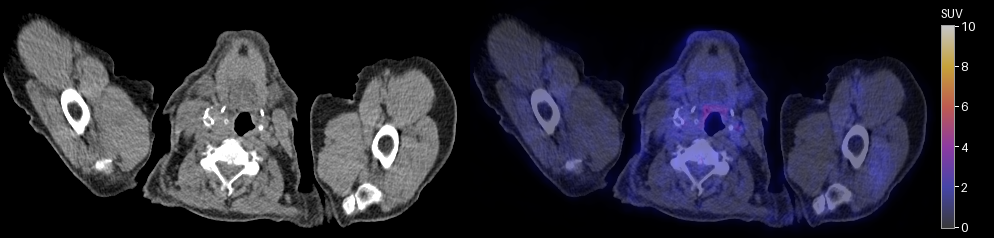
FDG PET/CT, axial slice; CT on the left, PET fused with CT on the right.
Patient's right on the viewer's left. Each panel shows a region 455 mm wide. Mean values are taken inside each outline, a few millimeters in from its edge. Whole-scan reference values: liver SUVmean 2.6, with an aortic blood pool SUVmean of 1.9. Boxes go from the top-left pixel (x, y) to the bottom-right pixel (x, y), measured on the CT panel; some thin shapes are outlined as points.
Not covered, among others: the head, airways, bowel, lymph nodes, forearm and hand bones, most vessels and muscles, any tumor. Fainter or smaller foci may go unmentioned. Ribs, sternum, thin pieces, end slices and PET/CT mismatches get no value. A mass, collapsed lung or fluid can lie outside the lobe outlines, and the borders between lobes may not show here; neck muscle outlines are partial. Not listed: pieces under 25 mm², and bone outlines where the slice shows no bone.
Level of the middle cervical spine.
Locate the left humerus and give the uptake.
At (373, 124) to (398, 167); SUVmean 0.8.
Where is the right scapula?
At (96, 160) to (109, 168).
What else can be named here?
Cervical vertebrae (parts of three levels): (224, 139) to (236, 143) and outline (224, 142) (237, 142) (247, 153) (248, 166) (256, 168) (257, 165) (256, 173) (243, 172) (231, 182) (233, 189) (230, 193) (228, 187) (221, 189) (223, 182) (214, 170) (201, 166) (201, 160) (208, 156) (203, 153) (208, 150) (208, 145) (217, 148) and (251, 150) to (262, 159) and (249, 162) to (256, 167); SUVmean 1.8
Left scapula: (355, 184) to (380, 208); SUVmean 0.8
Right humerus: (60, 87) to (88, 132); SUVmean 0.9
Left clavicle: (344, 196) to (354, 212)